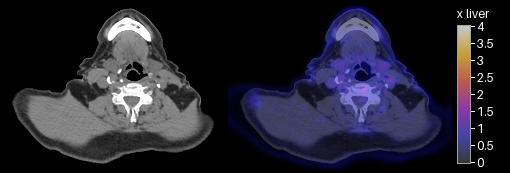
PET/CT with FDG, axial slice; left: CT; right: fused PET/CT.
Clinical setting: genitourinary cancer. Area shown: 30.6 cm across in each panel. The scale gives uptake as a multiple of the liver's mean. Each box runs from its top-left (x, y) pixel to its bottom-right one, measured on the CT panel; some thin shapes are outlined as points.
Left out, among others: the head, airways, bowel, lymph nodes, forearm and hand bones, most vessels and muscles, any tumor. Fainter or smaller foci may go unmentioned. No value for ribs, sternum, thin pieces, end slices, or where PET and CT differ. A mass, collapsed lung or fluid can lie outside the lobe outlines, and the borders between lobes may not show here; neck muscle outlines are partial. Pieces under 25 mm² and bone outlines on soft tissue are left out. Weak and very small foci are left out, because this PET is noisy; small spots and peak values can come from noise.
Level of the middle cervical spine.
Left paraspinal muscles (part): (142, 115) to (151, 122). Cervical vertebrae (parts of three levels), (130, 84) to (138, 86) and (112, 86) to (152, 114) and (131, 110) to (136, 121), about 0.7 x liver.